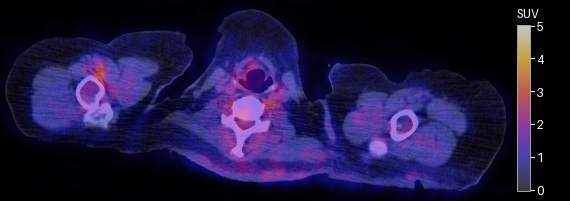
PET/CT with FDG, axial slice; PET fused with CT.
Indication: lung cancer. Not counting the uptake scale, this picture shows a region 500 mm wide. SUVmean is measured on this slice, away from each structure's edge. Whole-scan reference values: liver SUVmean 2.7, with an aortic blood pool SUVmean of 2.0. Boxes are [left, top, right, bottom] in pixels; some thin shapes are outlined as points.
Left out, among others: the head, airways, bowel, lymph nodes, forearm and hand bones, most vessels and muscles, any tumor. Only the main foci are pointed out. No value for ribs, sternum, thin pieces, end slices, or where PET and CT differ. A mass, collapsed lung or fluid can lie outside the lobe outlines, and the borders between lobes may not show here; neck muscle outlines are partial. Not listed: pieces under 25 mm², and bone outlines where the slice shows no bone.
The slice passes through the middle of the neck.
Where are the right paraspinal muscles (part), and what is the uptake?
At [209, 127, 233, 147]; mean SUV 1.7.
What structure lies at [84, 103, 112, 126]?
Right scapula, mean SUV 1.2.
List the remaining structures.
Right humerus: [76, 76, 104, 112]; mean SUV 1.7
Left paraspinal muscles (part): [246, 133, 271, 155]; mean SUV 1.7
Cervical vertebrae (parts of two levels): [237, 97, 262, 113] and outline 234,102 244,114 262,108 257,118 261,122 268,120 267,129 249,133 243,139 240,156 232,152 237,146 237,134 221,121 221,114 231,116 234,113; mean SUV 1.6
Left scapula: [370, 141, 387, 156]
Left humerus: [390, 110, 417, 141]; mean SUV 1.4